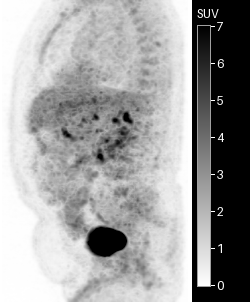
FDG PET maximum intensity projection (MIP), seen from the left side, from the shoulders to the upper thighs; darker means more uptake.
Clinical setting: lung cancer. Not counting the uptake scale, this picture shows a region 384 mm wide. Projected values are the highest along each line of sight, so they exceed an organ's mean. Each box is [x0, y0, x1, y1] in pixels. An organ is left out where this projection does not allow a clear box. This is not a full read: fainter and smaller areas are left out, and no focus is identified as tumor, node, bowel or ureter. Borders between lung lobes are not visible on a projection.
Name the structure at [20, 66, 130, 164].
Liver, projected value about SUV 3.0.
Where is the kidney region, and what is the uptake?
At [86, 100, 137, 171]; peak above SUV 7, the top of the scale.
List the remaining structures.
Urinary bladder: [82, 221, 128, 261]; peak above SUV 7, the top of the scale
Further increased uptake at [73, 155, 85, 167] (peak SUV 5.6 in this picture) lies outside the named organs, though on this projection it may overlap them. There is also increased uptake at [90, 107, 99, 120] and [81, 117, 87, 123] on this projection (highest among them: peak SUV 6.8 in this picture).